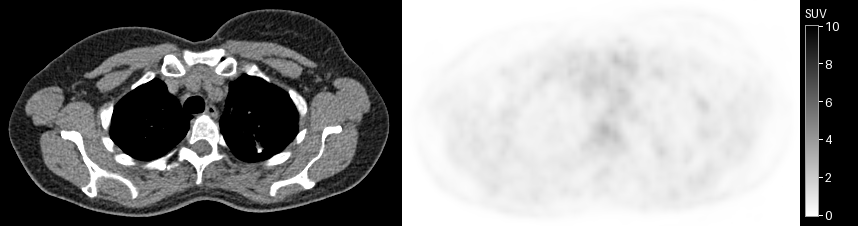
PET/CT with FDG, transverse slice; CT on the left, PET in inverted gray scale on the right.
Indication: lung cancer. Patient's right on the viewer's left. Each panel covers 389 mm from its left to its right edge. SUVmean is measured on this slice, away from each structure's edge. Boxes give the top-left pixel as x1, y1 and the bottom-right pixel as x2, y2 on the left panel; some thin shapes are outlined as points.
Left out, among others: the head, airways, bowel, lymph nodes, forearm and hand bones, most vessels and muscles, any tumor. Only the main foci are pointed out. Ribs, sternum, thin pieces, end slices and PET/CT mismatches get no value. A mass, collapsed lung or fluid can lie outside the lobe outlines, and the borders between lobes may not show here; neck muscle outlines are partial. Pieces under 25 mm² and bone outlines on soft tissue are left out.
The slice passes through the chest.
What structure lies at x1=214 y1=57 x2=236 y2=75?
Left clavicle, SUVmean about 1.8.
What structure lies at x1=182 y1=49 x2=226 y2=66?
Sternum.
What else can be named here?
Left scapula: outline 329,126 339,126 341,129 325,138 320,156 308,168 307,177 313,185 306,188 298,183 290,183 271,193 271,186 275,182 295,176 319,153 323,131
Right upper lobe: x1=111 y1=79 x2=191 y2=160; SUVmean about 0.6
Left ribs: x1=248 y1=66 x2=268 y2=82 and x1=289 y1=90 x2=305 y2=114 and x1=297 y1=130 x2=305 y2=143 and x1=220 y1=137 x2=224 y2=144 and x1=268 y1=153 x2=288 y2=165
Right ribs: x1=131 y1=73 x2=153 y2=89 and x1=101 y1=107 x2=113 y2=128 and x1=103 y1=138 x2=113 y2=151 and x1=117 y1=155 x2=134 y2=165 and x1=150 y1=156 x2=169 y2=168
Vertebra: outline 200,118 209,120 216,128 216,149 226,158 210,161 203,168 198,183 195,166 181,154 189,150 201,158 212,152 206,138 191,142 194,124; SUVmean about 2.0
Right clavicle: x1=161 y1=54 x2=185 y2=76; SUVmean about 1.4
Right deep back muscles: x1=165 y1=163 x2=194 y2=185; SUVmean about 0.6
Right scapula: outline 63,131 79,133 86,155 100,168 127,180 135,194 121,180 112,177 101,177 97,181 96,194 87,194 83,188 90,181 88,168 77,145 62,137; SUVmean about 1.0
Left upper lobe: x1=220 y1=75 x2=297 y2=160; SUVmean about 0.7
Left deep back muscles: x1=205 y1=163 x2=233 y2=183; SUVmean about 0.7